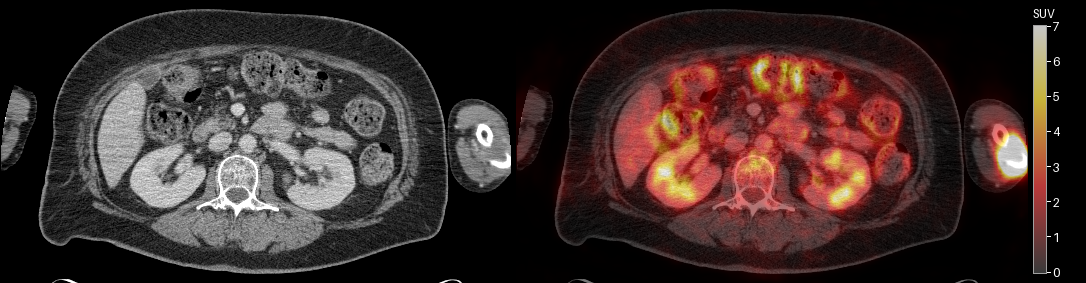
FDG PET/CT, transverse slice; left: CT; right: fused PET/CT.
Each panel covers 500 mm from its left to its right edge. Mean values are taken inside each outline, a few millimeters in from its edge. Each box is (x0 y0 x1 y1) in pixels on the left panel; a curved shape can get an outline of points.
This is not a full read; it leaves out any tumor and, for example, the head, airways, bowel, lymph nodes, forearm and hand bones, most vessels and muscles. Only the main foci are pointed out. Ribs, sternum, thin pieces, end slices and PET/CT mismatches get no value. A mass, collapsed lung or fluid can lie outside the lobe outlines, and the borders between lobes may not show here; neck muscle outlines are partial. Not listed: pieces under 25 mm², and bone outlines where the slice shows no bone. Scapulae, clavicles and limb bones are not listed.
The slice passes through the abdomen.
| Structure | Location | Uptake |
|---|---|---|
| gallbladder | (141 74 154 87) | - |
| left kidney | (288 146 354 210) | mean SUV 3.6, above the liver |
| right kidney | (131 145 205 207) | mean SUV 3.8, above the liver |
| liver | (97 82 145 187) | mean SUV 2.1 |
| pancreas | (204 112 234 131) | mean SUV 1.1, below the liver |
| aorta | (238 134 256 151) | mean SUV 2.5, above the liver |
| IVC | (209 132 231 150) | mean SUV 1.7, below the liver |
| left paraspinal muscles | (240 211 314 250) | mean SUV 0.8 |
| right paraspinal muscles | (158 211 231 244) | mean SUV 0.7 |
| left psoas muscle | (261 166 274 198) | mean SUV 1.1 |
| right psoas muscle | (206 169 214 196) | - |
| vertebra | outline 231,155 243,155 253,160 257,169 254,196 277,210 244,205 235,214 230,204 217,208 208,204 198,208 220,194 218,169 221,162 | mean SUV 2.9 |
Increased uptake in or close to the left kidney lies at (310 152 323 165), (314 184 336 205) and (335 171 347 183); highest among them: SUV up to 6.8 here. Increased uptake in or close to the right kidney lies at (138 156 178 199) and (166 137 180 151); brightest of these: peak above the display maximum of SUV 7.
A focus of increased uptake lies at the level of the abdomen, 25 cm left of the midline, at (480 133 511 177); peak above the display maximum of SUV 7.
There is also increased uptake at (263 62 286 92) and (235 59 253 90) (highest among them: peak above the display maximum of SUV 7), outside the named organs. Uptake is also increased at (141 110 162 137) (SUV up to 6.6 here).